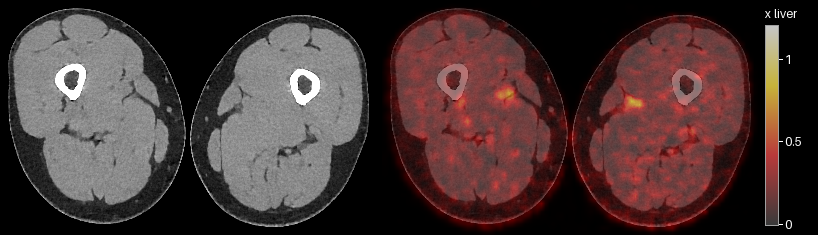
[18F]FDG PET/CT, axial slice; CT on the left, PET fused with CT on the right.
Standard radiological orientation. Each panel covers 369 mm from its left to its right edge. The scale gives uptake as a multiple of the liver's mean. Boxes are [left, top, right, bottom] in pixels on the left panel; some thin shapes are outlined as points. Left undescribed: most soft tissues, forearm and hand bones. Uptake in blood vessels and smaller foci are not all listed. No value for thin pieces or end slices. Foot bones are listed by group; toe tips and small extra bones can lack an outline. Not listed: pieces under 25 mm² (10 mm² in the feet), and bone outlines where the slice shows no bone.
Thigh level.
| Structure | Location | Uptake |
|---|---|---|
| left femur | [290, 67, 321, 104] | mean uptake 0.1 times the liver's |
| right femur | [55, 62, 86, 98] | mean uptake 0.2 times the liver's |